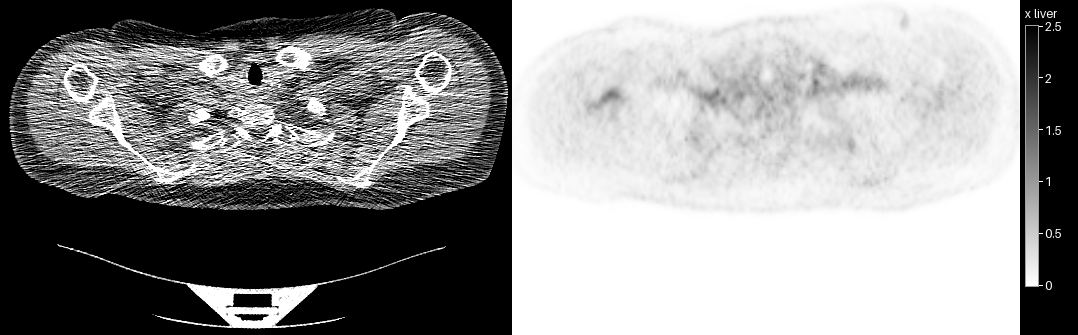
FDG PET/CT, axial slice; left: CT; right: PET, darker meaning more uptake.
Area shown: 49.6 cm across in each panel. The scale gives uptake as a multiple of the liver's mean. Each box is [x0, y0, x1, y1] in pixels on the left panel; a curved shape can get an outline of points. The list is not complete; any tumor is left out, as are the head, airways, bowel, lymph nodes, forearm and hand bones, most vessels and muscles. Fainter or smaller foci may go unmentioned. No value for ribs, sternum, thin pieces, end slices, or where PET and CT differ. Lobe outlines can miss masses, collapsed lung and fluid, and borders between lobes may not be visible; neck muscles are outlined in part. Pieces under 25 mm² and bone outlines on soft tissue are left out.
Lower neck and top of the chest.
On this slice:
- Left thyroid lobe: [265, 68, 278, 86]
- Right thyroid lobe: [231, 74, 242, 91]
- Left deep back muscles: [265, 144, 298, 174]; mean uptake 0.3 times the liver's
- Right deep back muscles: [224, 144, 255, 174]; mean uptake 0.3 times the liver's
- Left clavicle: [275, 46, 312, 68]; mean uptake 0.4 times the liver's
- Right clavicle: [198, 55, 227, 75]; mean uptake 0.5 times the liver's
- Left humerus: [414, 52, 451, 98]; mean uptake 0.3 times the liver's
- Right humerus: [63, 63, 98, 105]; mean uptake 0.3 times the liver's
- Left scapula: outline 408,86 414,87 429,103 427,116 413,122 402,140 383,154 369,184 363,187 351,184 351,179 391,142 395,114 402,92; mean uptake 0.4 times the liver's
- Right scapula: outline 106,95 114,100 130,145 152,164 181,173 176,179 169,182 154,179 141,160 121,145 109,129 89,120 93,104; mean uptake 0.4 times the liver's
- Vertebrae (parts of two levels): [241, 104, 274, 123] and [266, 124, 295, 146] and [238, 128, 246, 133] and [240, 133, 250, 139] and [221, 135, 239, 151]; mean uptake 0.6 times the liver's
- Right ribs: [190, 111, 210, 124] and [195, 132, 223, 148]
- Left ribs: [306, 100, 324, 114] and [286, 124, 332, 144]